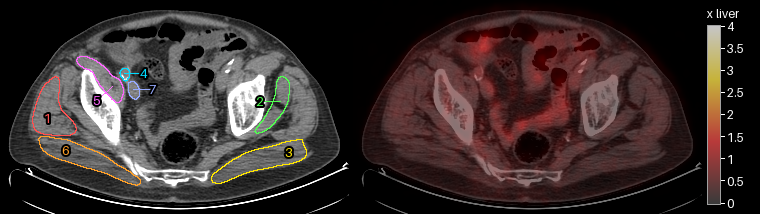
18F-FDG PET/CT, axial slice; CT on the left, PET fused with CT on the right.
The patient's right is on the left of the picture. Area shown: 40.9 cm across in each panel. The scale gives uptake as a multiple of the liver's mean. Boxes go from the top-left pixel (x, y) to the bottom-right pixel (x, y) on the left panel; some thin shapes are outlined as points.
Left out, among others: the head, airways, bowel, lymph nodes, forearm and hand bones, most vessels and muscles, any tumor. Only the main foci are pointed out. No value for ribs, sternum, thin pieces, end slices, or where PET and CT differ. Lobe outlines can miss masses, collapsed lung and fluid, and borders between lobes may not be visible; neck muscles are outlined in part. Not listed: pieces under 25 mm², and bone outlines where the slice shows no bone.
The slice passes through the pelvis.
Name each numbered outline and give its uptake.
1: right gluteus medius, mean uptake 0.4 times the liver's
2: left gluteus minimus, mean uptake 0.3 times the liver's
3: left gluteus maximus, mean uptake 0.3 times the liver's
4: right external iliac artery
5: right iliopsoas, mean uptake 0.5 times the liver's
6: right gluteus maximus, mean uptake 0.3 times the liver's
7: right iliac vein
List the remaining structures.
Left external iliac or femoral artery: (223, 58) to (242, 72)
Left external iliac vein: (216, 71) to (227, 91)
Left gluteus medius: (271, 83) to (313, 141); mean uptake 0.4 times the liver's
Right gluteus minimus: outline (66, 70) (73, 72) (78, 102) (95, 123) (98, 132) (81, 124) (66, 107) (62, 97) (63, 74); mean uptake 0.4 times the liver's
Left iliopsoas: (228, 55) to (277, 88); mean uptake 0.4 times the liver's
Left ilium and acetabulum: (228, 75) to (265, 135); mean uptake 0.3 times the liver's
Right ilium: (80, 69) to (119, 145) and (121, 154) to (132, 166); mean uptake 0.5 times the liver's
Sacrum: (134, 163) to (207, 185); mean uptake 0.3 times the liver's